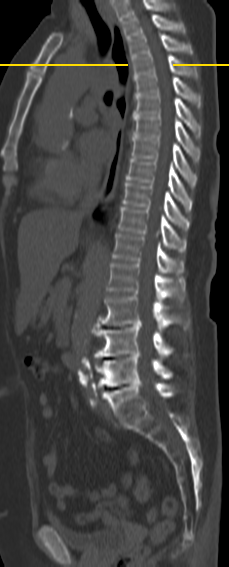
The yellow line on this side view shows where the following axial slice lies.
Level: T4.
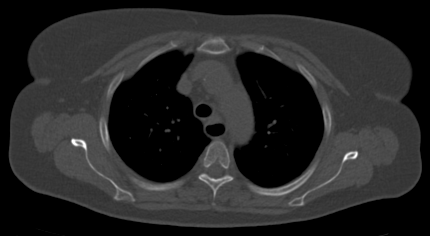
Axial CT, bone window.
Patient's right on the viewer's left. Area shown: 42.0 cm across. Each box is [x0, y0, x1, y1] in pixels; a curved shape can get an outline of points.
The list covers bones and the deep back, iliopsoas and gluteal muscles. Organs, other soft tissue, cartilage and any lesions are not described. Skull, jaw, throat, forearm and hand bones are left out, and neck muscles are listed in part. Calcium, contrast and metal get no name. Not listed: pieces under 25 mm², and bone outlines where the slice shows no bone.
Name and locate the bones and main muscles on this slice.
Structures:
T4 vertebra: [203, 141, 230, 169] and [198, 174, 233, 195]
Left 2nd rib: [255, 47, 280, 60]
Left 3rd rib: [298, 65, 316, 86]
Left 4th rib: [323, 107, 330, 135]
Left 5th rib: outline 314,165 314,169 304,183 280,195 260,193 252,190 248,185 266,190 285,187 304,176
Right 2nd rib: [137, 42, 174, 69]
Right 3rd rib: [107, 74, 122, 98]
Right 4th rib: [100, 117, 110, 150]
Right 5th rib: [134, 179, 182, 189]
Sternum: [198, 38, 229, 54]
Left scapula: outline 349,151 356,151 357,156 354,159 346,160 332,180 310,191 302,204 289,203 292,199 331,178 338,171 344,155
Right scapula: outline 72,138 84,140 91,164 119,187 130,192 133,199 115,198 114,186 89,165 84,150 74,146 71,143
Left deep back muscles: [220, 184, 248, 204]
Right deep back muscles: [180, 182, 210, 203]